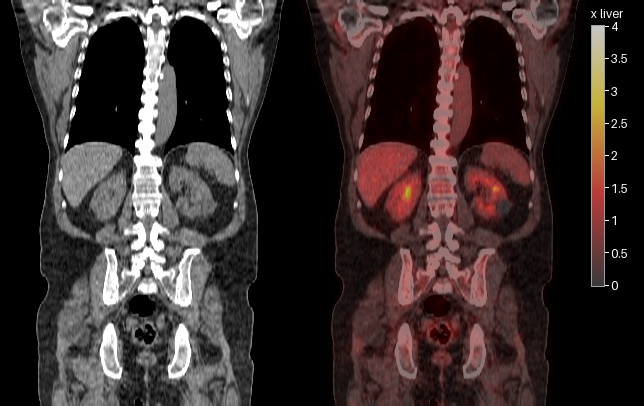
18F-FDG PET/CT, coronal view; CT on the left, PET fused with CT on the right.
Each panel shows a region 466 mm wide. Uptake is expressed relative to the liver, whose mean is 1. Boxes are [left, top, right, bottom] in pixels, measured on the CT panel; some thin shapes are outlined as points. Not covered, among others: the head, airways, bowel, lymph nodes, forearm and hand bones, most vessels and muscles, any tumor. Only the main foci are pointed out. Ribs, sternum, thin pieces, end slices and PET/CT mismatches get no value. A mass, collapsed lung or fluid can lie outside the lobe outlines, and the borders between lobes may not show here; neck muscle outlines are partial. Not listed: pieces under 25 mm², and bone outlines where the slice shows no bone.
The plane lies in the back part of the trunk.
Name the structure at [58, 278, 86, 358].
Right gluteus maximus, mean uptake 0.3 times the liver's.
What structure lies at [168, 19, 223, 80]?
Left upper lobe, mean uptake 0.1 times the liver's.
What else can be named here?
Left kidney: [169, 166, 215, 218]; mean uptake 0.9 times the liver's
Left lower lobe: [164, 53, 232, 152]; mean uptake 0.2 times the liver's
Left deep back muscles: [161, 0, 173, 8] and [166, 247, 176, 255]
Right scapula: [52, 0, 86, 46]; mean uptake 0.4 times the liver's
Left clavicle: [208, 3, 220, 8]
Left humerus: [235, 0, 263, 27]; mean uptake 0.1 times the liver's
Right humerus: [43, 6, 65, 33]; mean uptake 0.2 times the liver's
Liver: [62, 144, 121, 208]; mean uptake on this slice 1.0 times the whole liver's mean
Vertebrae (parts of 18 levels): [152, 0, 158, 2] and [147, 6, 167, 15] and [137, 9, 151, 24] and [161, 16, 172, 24] and [147, 28, 165, 43] and [147, 44, 164, 58] and [144, 59, 162, 71] and [144, 72, 159, 83] and [144, 84, 157, 99] and [144, 100, 156, 111] and [141, 112, 154, 127] and [140, 128, 154, 146] and [137, 147, 157, 161] and [133, 162, 159, 180] and [133, 181, 161, 196] and [132, 197, 161, 214] and [139, 215, 144, 218] and [125, 222, 145, 249] and [150, 222, 168, 249] and [131, 240, 137, 249] and [159, 240, 163, 249] and [134, 247, 162, 264] and [137, 262, 143, 268] and [151, 262, 159, 271]; mean uptake 0.8 times the liver's
Aorta: [154, 66, 176, 146]; mean uptake 0.7 times the liver's
Right ribs: [105, 9, 136, 21] and [139, 22, 144, 30] and [89, 25, 95, 33] and [82, 41, 87, 46] and [144, 41, 146, 46] and [78, 53, 83, 61] and [75, 69, 80, 77] and [73, 87, 77, 96] and [70, 106, 74, 121] and [64, 134, 67, 146] and [59, 169, 61, 180]
Left ribs: [175, 9, 204, 21] and [166, 25, 169, 33] and [213, 28, 217, 33] and [221, 44, 225, 52] and [224, 56, 228, 65] and [224, 72, 230, 80] and [226, 91, 231, 99] and [226, 109, 231, 121] and [231, 137, 235, 149] and [236, 172, 238, 180]
Right hip bone: [100, 325, 121, 377]; mean uptake 0.5 times the liver's
Right psoas: [119, 194, 131, 227]; mean uptake 0.3 times the liver's
Left gluteus medius: [192, 256, 212, 299]; mean uptake 0.3 times the liver's
Left gluteus maximus: [203, 287, 225, 349]; mean uptake 0.3 times the liver's
Right ilium: [103, 250, 117, 305]; mean uptake 0.8 times the liver's
Right kidney: [89, 172, 125, 221]; mean uptake 1.2 times the liver's
Right lower lobe: [67, 62, 143, 155]; mean uptake 0.2 times the liver's
Right deep back muscles: [136, 0, 149, 8] and [120, 250, 131, 258]
Left psoas: [162, 191, 176, 227]; mean uptake 0.3 times the liver's
Left scapula: [217, 9, 250, 40]; mean uptake 0.4 times the liver's
Left hip bone: [168, 325, 190, 377]; mean uptake 0.5 times the liver's
Sacrum: [154, 269, 176, 302] and [116, 269, 139, 302] and [138, 281, 157, 293]; mean uptake 0.6 times the liver's
Spleen: [185, 144, 234, 183]; mean uptake 0.7 times the liver's
Right gluteus medius: [89, 253, 105, 305]; mean uptake 0.3 times the liver's
Right upper lobe: [81, 19, 143, 80]; mean uptake 0.2 times the liver's
Right clavicle: [65, 3, 91, 15]
Left ilium: [177, 250, 200, 305]; mean uptake 0.7 times the liver's
Increased uptake in or close to the left kidney lies at [198, 187, 201, 190]; peak uptake 2.5 times the liver's mean. Increased uptake in or close to the right kidney lies at [109, 187, 115, 199]; peak uptake 3.0 times the liver's mean.